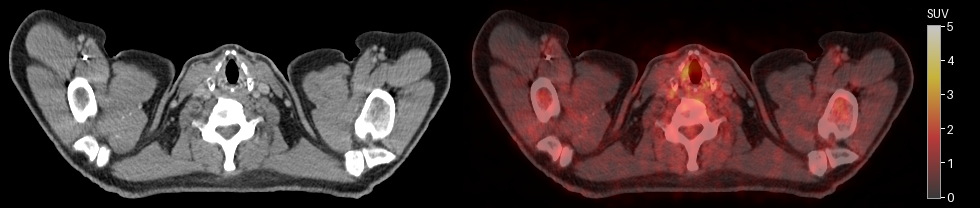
[18F]FDG PET/CT, axial slice; CT on the left, PET fused with CT on the right.
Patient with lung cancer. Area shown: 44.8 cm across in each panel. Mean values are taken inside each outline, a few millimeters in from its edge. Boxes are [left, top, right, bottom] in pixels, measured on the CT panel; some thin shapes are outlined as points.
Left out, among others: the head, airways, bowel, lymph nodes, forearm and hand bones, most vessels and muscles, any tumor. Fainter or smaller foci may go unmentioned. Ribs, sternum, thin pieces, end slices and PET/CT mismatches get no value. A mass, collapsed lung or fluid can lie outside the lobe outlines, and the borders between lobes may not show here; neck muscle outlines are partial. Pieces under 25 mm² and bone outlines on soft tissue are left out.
Level of the lower cervical spine.
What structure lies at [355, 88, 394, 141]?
Left humerus, SUVmean 1.4.
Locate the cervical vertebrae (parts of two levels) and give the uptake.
At [214, 100, 240, 111] and outline 240,107 247,123 255,118 262,120 254,126 253,133 236,144 231,160 234,168 227,169 224,168 224,147 217,140 204,139 203,132 192,123 200,121 206,124 212,114 223,120 230,114 237,114; SUVmean 1.3.
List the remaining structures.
Left clavicle: [345, 152, 363, 175]; SUVmean 0.9
Right humerus: [68, 77, 96, 122]; SUVmean 1.3
Right clavicle: [97, 148, 109, 165]
Left deep back muscles (part): [237, 140, 263, 166]; SUVmean 1.1
Right deep back muscles (part): [190, 141, 220, 166]; SUVmean 1.1
Right scapula: [74, 136, 98, 159]; SUVmean 0.9
Left scapula: [361, 142, 394, 166]; SUVmean 0.6